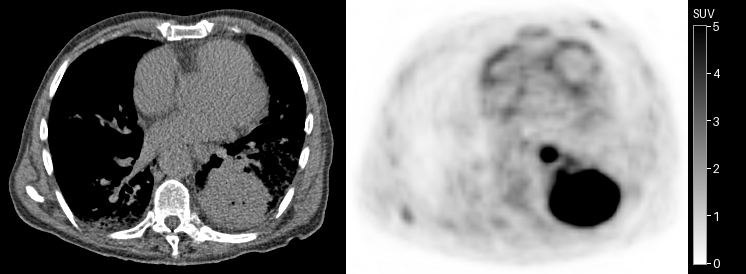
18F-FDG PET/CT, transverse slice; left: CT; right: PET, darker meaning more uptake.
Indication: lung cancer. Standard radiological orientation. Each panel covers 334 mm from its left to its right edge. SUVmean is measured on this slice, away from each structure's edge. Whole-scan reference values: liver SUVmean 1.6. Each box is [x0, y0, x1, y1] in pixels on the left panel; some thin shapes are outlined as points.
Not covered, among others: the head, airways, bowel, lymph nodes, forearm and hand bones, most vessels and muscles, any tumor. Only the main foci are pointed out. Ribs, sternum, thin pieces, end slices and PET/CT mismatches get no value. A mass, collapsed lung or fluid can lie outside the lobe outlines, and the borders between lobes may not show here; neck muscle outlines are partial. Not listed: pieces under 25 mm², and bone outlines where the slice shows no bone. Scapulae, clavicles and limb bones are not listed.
Thoracic level.
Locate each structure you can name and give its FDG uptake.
| Structure | Location | Uptake |
|---|---|---|
| left lower lobe | [226, 121, 304, 180] | SUVmean 1.1, below the liver |
| right lower lobe | [51, 129, 142, 219] and [129, 166, 152, 205] and [117, 202, 136, 216] and [132, 206, 143, 213] | SUVmean 0.6, well below the liver |
| right middle lobe | [49, 38, 156, 148] | SUVmean 0.7, below the liver |
| left upper lobe | [248, 37, 305, 123] | SUVmean 0.6, well below the liver |
| right upper lobe | outline 123,38 133,39 123,43 110,59 82,63 71,68 71,64 88,50 | - |
| myocardium | [211, 72, 268, 133] | SUVmean 2.0, above the liver |
| left atrium | [151, 109, 228, 145] | SUVmean 1.4, similar to the liver |
| right atrium | [134, 52, 176, 114] | SUVmean 2.1, above the liver |
| left ventricle | [200, 86, 256, 123] | SUVmean 1.8, similar to the liver |
| right ventricle | [171, 41, 253, 80] | SUVmean 2.1, above the liver |
| aorta | [159, 147, 191, 176] and [177, 87, 190, 99] | SUVmean 1.5, similar to the liver |
| left deep back muscles | [180, 238, 221, 256] | SUVmean 0.8 |
| right deep back muscles | [129, 237, 168, 254] | SUVmean 0.8 |
| sternum | [169, 24, 203, 39] | - |
| vertebrae (parts of two levels) | [154, 180, 202, 240] and [166, 235, 178, 250] | SUVmean 2.1 |
| right ribs | [49, 63, 65, 96] and [40, 120, 47, 139] and [43, 150, 51, 174] and [57, 192, 78, 228] and outline 151,211 154,220 140,235 126,238 112,236 117,232 134,228 | - |
| left ribs | [294, 60, 307, 93] and [305, 115, 312, 134] and [299, 149, 307, 168] and [276, 189, 292, 217] and outline 193,213 202,225 215,232 228,235 253,234 255,237 241,242 206,239 192,221 | - |
An area of increased uptake lies in the chest, left of the midline, covering [191, 144, 276, 228]; peak above SUV 5, the top of the scale.